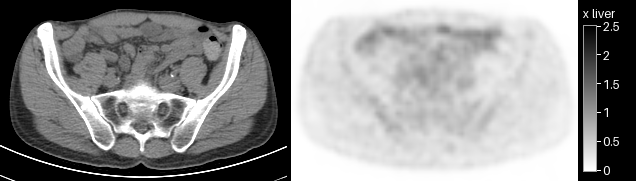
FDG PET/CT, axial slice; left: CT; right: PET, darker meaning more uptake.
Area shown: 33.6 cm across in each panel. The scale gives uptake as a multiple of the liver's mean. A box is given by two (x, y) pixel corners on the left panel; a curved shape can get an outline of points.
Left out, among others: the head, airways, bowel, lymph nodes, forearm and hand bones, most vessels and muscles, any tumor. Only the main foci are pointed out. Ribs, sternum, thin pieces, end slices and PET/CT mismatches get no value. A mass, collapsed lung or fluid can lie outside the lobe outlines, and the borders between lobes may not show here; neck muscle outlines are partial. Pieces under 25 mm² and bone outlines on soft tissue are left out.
The slice passes through the pelvis.
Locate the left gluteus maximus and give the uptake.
At (192, 122)-(249, 152); mean uptake 0.3 times the liver's.
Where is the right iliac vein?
At (104, 74)-(115, 86).
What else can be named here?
Right ilium: outline (45, 23) (51, 26) (58, 68) (64, 82) (81, 96) (92, 97) (96, 111) (109, 126) (114, 141) (108, 149) (103, 149) (93, 141) (84, 119) (49, 74) (38, 37) (38, 28); mean uptake 0.6 times the liver's
Right iliac artery: (108, 68)-(115, 73)
Left iliac artery: (172, 67)-(178, 74)
Right gluteus maximus: outline (37, 119) (48, 121) (64, 132) (84, 140) (93, 151) (83, 152) (48, 138) (36, 128) (34, 121); mean uptake 0.3 times the liver's
Sacrum: (93, 82)-(194, 150); mean uptake 0.6 times the liver's
Right iliopsoas: (61, 54)-(106, 94); mean uptake 0.4 times the liver's
Left iliac vein: (160, 75)-(180, 91)
Left gluteus medius: outline (255, 53) (260, 55) (264, 65) (263, 95) (258, 106) (207, 133) (201, 133) (206, 118) (242, 85); mean uptake 0.3 times the liver's
Left ilium: outline (236, 25) (245, 30) (236, 75) (206, 113) (192, 142) (183, 151) (176, 151) (171, 144) (175, 133) (195, 103) (209, 96) (224, 79) (232, 48) (233, 28); mean uptake 0.5 times the liver's
Right gluteus medius: outline (24, 58) (30, 61) (43, 84) (81, 118) (84, 124) (81, 132) (70, 131) (53, 119) (35, 113) (27, 105) (20, 78) (20, 65); mean uptake 0.3 times the liver's
Left iliopsoas: (178, 55)-(227, 96); mean uptake 0.3 times the liver's
Right gluteus minimus: outline (35, 43) (39, 45) (43, 65) (48, 75) (62, 95) (52, 90) (39, 77) (34, 63)
Left deep back muscles: (146, 139)-(169, 156); mean uptake 0.4 times the liver's
Right deep back muscles: (115, 136)-(137, 155); mean uptake 0.4 times the liver's
Left gluteus minimus: outline (245, 47) (250, 51) (245, 79) (231, 95) (220, 100) (237, 75)